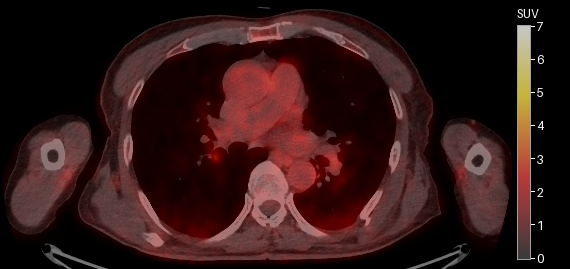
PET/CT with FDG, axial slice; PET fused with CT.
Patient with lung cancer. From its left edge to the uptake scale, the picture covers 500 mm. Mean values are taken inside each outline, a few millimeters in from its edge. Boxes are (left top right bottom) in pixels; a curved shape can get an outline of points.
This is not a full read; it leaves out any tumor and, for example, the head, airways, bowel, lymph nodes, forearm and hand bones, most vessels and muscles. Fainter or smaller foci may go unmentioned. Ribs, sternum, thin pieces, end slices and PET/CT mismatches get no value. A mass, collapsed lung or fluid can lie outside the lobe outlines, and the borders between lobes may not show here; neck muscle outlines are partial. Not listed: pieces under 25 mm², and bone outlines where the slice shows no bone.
The slice passes through the chest.
Left lower lobe, (294 164 377 228), SUVmean 1.1. Right lower lobe (183 148 267 236): SUVmean 0.7. Left upper lobe (264 37 394 183): SUVmean 0.5. Right upper lobe, (132 41 265 231), SUVmean 0.5. The aorta is at (224 63 267 103) and (288 160 316 190), SUVmean 1.9. The pulmonary artery is at outline 280,64 291,65 298,73 299,83 293,100 258,134 245,139 222,139 219,132 223,127 238,121 267,95 272,72, SUVmean 1.7. Left deep back muscles, (276 224 308 245), SUVmean 0.8. Right deep back muscles (234 224 265 243): SUVmean 0.8. Left humerus (465 143 490 174): SUVmean 0.4. Right humerus, (41 139 64 170), SUVmean 0.5. The right scapula is at (145 234 162 245). Sternum at (248 23 281 42). The vertebrae (parts of two levels) are at (251 162 286 218) and (253 216 283 226). Right ribs at (166 45 183 57) and (128 82 142 108) and (124 136 131 165) and (140 194 168 233) and outline 246,195 251,199 252,205 244,219 226,237 219,240 213,239 237,218 244,207. Left ribs: (341 38 368 59) and (390 91 402 119) and (389 143 399 171) and (361 192 380 224) and outline 290,195 292,195 293,204 299,214 324,236 313,235 299,226 286,205 286,200.